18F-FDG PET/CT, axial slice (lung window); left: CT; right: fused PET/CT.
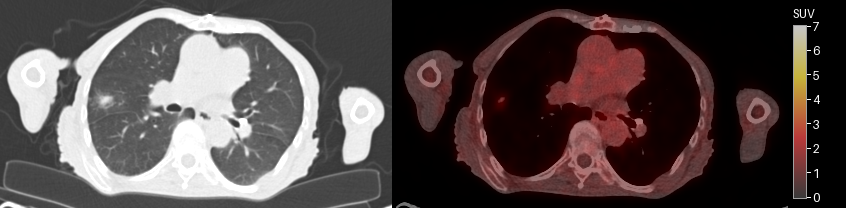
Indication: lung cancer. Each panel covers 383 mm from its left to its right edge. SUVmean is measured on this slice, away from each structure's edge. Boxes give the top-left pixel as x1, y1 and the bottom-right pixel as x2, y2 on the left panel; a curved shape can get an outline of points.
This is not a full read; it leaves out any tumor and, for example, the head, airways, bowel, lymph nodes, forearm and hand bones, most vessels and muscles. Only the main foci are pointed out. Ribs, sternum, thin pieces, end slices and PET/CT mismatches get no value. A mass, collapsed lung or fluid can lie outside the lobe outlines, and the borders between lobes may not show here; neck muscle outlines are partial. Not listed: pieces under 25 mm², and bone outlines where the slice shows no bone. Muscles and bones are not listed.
Chest.
[{"structure": "left lower lobe", "location": "x1=210 y1=130 x2=289 y2=185", "uptake": "SUVmean 0.5"}, {"structure": "right lower lobe", "location": "x1=88 y1=103 x2=195 y2=176", "uptake": "SUVmean 0.4"}, {"structure": "right middle lobe", "location": "x1=87 y1=84 x2=149 y2=120"}, {"structure": "left upper lobe", "location": "x1=213 y1=33 x2=303 y2=143", "uptake": "SUVmean 0.3"}, {"structure": "right upper lobe", "location": "x1=88 y1=18 x2=195 y2=103", "uptake": "SUVmean 0.3"}, {"structure": "aorta", "location": "x1=182 y1=36 x2=217 y2=69 and x1=207 y1=121 x2=230 y2=146", "uptake": "SUVmean 1.5"}, {"structure": "pulmonary artery", "location": "x1=161 y1=50 x2=246 y2=103 and x1=242 y1=126 x2=249 y2=134", "uptake": "SUVmean 1.5"}]